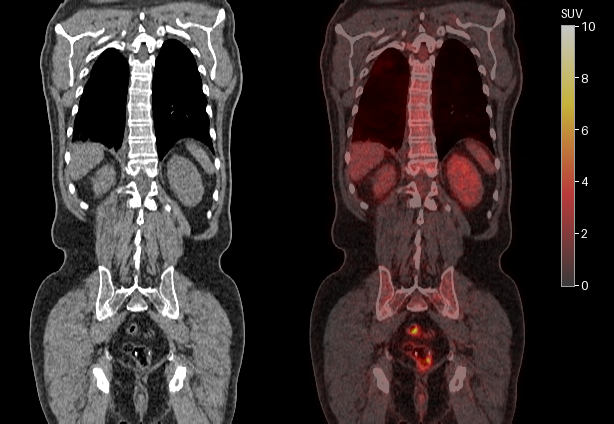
18F-FDG PET/CT, coronal view; left: CT; right: fused PET/CT.
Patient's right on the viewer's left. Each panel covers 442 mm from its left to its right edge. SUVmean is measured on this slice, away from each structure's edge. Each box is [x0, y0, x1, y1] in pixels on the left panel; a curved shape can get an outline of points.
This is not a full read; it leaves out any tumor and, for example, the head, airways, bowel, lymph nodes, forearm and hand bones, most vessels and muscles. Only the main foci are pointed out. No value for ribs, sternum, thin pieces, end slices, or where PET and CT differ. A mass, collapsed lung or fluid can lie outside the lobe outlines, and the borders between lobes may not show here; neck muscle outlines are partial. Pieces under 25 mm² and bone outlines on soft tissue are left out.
The plane lies in the back part of the trunk.
On this slice:
- Left kidney: [167, 156, 203, 205]; SUVmean 2.6
- Right kidney: [93, 165, 113, 194]; SUVmean 2.0
- Liver: [70, 143, 103, 179]; SUVmean 1.9
- Left lower lobe: [153, 41, 211, 158]; SUVmean 0.5
- Right lower lobe: [73, 56, 128, 149]; SUVmean 0.8
- Right upper lobe: [92, 49, 119, 70]
- Spleen: [187, 143, 213, 173]; SUVmean 1.7
- Left deep back muscles: [141, 208, 180, 284] and [145, 15, 162, 35]; SUVmean 0.6
- Right deep back muscles: [96, 203, 135, 284] and [117, 17, 137, 38]; SUVmean 0.6
- Left gluteus maximus: [190, 291, 229, 421]; SUVmean 0.5
- Right gluteus maximus: [45, 287, 92, 423]; SUVmean 0.4
- Left gluteus medius: [175, 274, 191, 309]
- Right gluteus medius: [86, 272, 97, 295]
- Left ilium: [159, 266, 178, 318]; SUVmean 1.7
- Left ischium: [170, 366, 185, 391]; SUVmean 0.9
- Left hip bone: [168, 351, 172, 359]
- Right ilium: [95, 266, 112, 320]; SUVmean 1.6
- Right ischium: [93, 368, 108, 391]; SUVmean 0.8
- Sacrum: outline 135,276 137,287 140,289 148,289 149,287 157,291 157,294 166,304 164,314 159,312 148,295 142,294 138,288 134,288 124,296 115,312 109,316 107,304 111,301 115,291 121,287 123,289 132,287 135,282 and [126, 298, 146, 310]; SUVmean 1.5
- Left scapula: outline 220,9 223,11 223,18 210,30 209,34 210,46 215,56 214,76 211,78 214,58 209,50 208,36 205,30 196,25 191,25 190,27 189,25 183,29 178,25 176,19 177,17 182,24 194,23 200,24 205,28 208,26 211,28 216,22
- Right scapula: outline 56,24 59,24 71,38 85,32 99,32 102,30 102,33 97,37 83,35 73,41 70,56 72,68 72,83 70,85 70,43 61,33 57,33
- Vertebrae (parts of 16 levels): [139, 13, 142, 20] and [139, 24, 143, 31] and [158, 26, 163, 35] and [134, 34, 153, 42] and [125, 43, 138, 52] and [146, 43, 153, 52] and [131, 60, 150, 76] and [129, 77, 150, 91] and [128, 92, 150, 106] and [128, 109, 150, 121] and [128, 124, 153, 138] and [128, 141, 155, 157] and [128, 159, 157, 175] and [117, 182, 139, 205] and [148, 182, 157, 194] and [144, 197, 150, 207] and [126, 199, 131, 205] and [151, 199, 155, 209] and [165, 204, 169, 209] and [137, 210, 141, 222] and [134, 231, 138, 245] and [134, 248, 139, 258] and [135, 261, 138, 267]; SUVmean 2.2
- Right ribs: [101, 38, 106, 40] and outline 112,41 122,41 124,43 124,48 122,50 120,48 114,48 113,46 105,48 86,61 89,54 94,51 99,51 103,47 109,45 and [129, 54, 133, 65] and [79, 68, 87, 78] and [76, 86, 81, 97] and [72, 105, 77, 115] and [67, 128, 71, 136] and [65, 152, 69, 162] and [70, 184, 73, 192] and [81, 201, 87, 207]
- Left ribs: [166, 26, 188, 38] and [156, 39, 161, 48] and [190, 47, 198, 55] and [151, 54, 153, 65] and [198, 66, 204, 74] and [202, 84, 207, 95] and [206, 107, 210, 117] and [209, 129, 214, 140] and [215, 158, 218, 168] and [213, 189, 216, 198] and [206, 210, 209, 217]
There is also increased uptake at [140, 356, 150, 363] (peak SUV 5.9 in this picture), outside the named organs. Uptake is also increased at [129, 326, 137, 333] (peak SUV 7.4 in this picture).